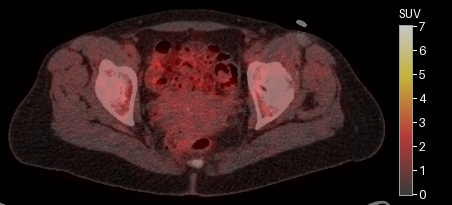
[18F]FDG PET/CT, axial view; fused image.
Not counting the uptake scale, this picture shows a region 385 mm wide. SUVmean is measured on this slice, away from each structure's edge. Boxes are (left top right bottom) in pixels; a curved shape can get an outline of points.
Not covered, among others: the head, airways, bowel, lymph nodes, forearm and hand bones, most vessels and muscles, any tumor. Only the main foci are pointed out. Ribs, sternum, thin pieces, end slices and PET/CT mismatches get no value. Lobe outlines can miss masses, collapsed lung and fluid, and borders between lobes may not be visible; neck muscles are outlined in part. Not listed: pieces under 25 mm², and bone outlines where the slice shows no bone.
Pelvic level.
On this slice:
- Left external iliac or femoral artery: (253 42 262 50)
- Right external iliac or femoral artery: (124 44 134 52)
- Left external iliac or femoral vein: (243 48 254 61)
- Right external iliac or femoral vein: (132 50 140 63)
- Left gluteus maximus: outline 335,108 339,111 340,121 329,135 270,153 239,169 228,172 218,169 218,162 229,151 278,128 316,121; SUVmean 0.5
- Right gluteus maximus: outline 56,108 73,119 125,134 144,147 165,154 174,162 174,172 156,172 114,153 66,140 56,133 53,126; SUVmean 0.5
- Left gluteus medius: (300 70 334 118); SUVmean 0.7
- Right gluteus medius: (52 71 88 120); SUVmean 0.7
- Left gluteus minimus: (290 64 316 110); SUVmean 0.9
- Right gluteus minimus: outline 78,68 82,68 86,81 106,113 95,109 79,92 75,83 75,71; SUVmean 0.8
- Left iliopsoas: (256 37 297 61); SUVmean 0.8
- Right iliopsoas: (84 37 132 66); SUVmean 0.8
- Left ilium and acetabulum: (247 61 292 129); SUVmean 1.3
- Right ilium and acetabulum: (95 59 137 124); SUVmean 1.4
- Coccyx or lowest sacrum: (192 159 202 167)
- Left femur: (270 78 287 96)